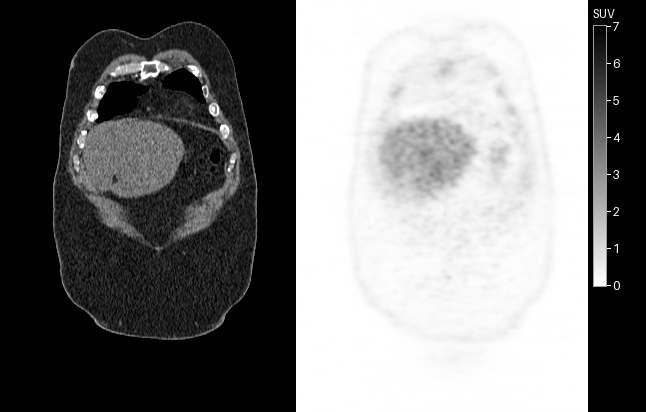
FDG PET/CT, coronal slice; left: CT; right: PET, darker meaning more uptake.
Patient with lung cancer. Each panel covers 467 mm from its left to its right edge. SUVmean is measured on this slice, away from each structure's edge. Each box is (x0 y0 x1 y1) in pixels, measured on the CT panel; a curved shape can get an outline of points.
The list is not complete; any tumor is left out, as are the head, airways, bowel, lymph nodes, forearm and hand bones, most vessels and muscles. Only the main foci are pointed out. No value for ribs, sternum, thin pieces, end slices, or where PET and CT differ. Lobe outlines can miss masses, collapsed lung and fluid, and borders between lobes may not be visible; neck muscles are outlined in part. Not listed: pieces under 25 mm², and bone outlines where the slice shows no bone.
The plane lies in the front part of the trunk.
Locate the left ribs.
At (197 71 199 76) and (202 86 206 96) and (208 103 217 115) and (224 125 227 134).
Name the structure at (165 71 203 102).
Left upper lobe, SUVmean 0.4, well below the liver.
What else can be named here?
Right upper lobe: (108 84 126 91)
Sternum: (139 60 159 80)
Right middle lobe: (98 84 143 121); SUVmean 0.3, well below the liver
Liver: (82 120 182 196); SUVmean 2.2